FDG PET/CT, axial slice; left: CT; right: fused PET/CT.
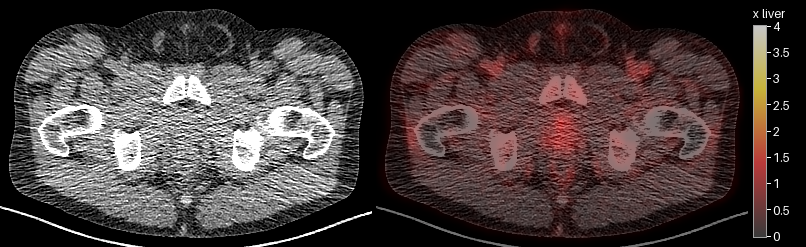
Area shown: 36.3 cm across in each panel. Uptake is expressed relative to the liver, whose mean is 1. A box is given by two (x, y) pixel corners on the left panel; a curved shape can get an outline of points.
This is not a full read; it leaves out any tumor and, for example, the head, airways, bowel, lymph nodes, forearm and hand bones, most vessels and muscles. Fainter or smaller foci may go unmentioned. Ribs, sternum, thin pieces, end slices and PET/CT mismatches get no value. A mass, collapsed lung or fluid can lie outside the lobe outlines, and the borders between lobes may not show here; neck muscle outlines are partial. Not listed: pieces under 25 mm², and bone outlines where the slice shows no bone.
Pelvis.
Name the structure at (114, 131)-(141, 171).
Right ischium, mean uptake 0.5 times the liver's.
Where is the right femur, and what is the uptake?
At (38, 104)-(103, 155); mean uptake 0.2 times the liver's.
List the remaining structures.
Left femur: (264, 105)-(335, 158); mean uptake 0.2 times the liver's
Coccyx or lowest sacrum: (182, 196)-(189, 201)
Right pubic body: (162, 76)-(186, 104); mean uptake 0.8 times the liver's
Left ischium: (233, 130)-(262, 171); mean uptake 0.5 times the liver's
Right iliopsoas: (80, 73)-(102, 98); mean uptake 0.3 times the liver's
Left iliopsoas: (276, 76)-(299, 98); mean uptake 0.3 times the liver's
Right gluteus maximus: (39, 156)-(172, 224); mean uptake 0.2 times the liver's
Left pubic body: (188, 75)-(210, 104); mean uptake 0.8 times the liver's
Left gluteus maximus: (200, 159)-(335, 226); mean uptake 0.2 times the liver's